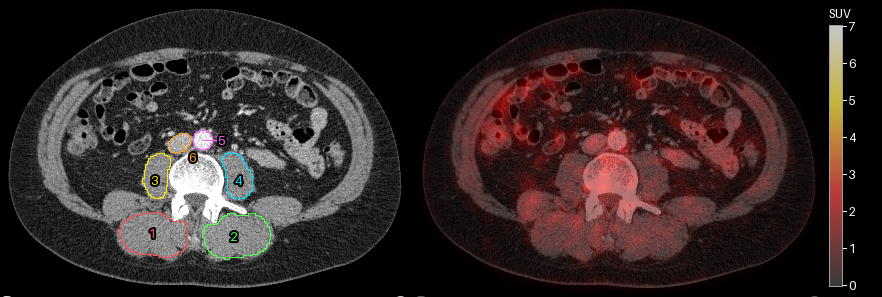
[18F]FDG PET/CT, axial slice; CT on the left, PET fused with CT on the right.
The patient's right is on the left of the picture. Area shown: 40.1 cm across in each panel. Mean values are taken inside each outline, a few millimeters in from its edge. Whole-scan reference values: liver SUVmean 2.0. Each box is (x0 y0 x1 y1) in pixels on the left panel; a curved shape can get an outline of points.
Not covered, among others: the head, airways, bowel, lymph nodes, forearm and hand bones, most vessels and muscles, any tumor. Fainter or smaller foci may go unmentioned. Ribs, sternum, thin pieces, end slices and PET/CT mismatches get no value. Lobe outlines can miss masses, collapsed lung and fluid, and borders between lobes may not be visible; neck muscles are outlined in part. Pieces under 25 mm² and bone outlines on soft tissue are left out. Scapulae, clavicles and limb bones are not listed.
Abdominal level.
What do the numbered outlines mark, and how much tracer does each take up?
1: right paraspinal muscles, mean SUV 1.0
2: left paraspinal muscles, mean SUV 0.9
3: right psoas muscle, mean SUV 0.9
4: left psoas muscle, mean SUV 0.9
5: aorta, mean SUV 1.7, similar to the liver
6: IVC, mean SUV 1.8, similar to the liver
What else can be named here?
Vertebrae (parts of two levels): (170 153 246 222) and (179 206 187 217) and (204 209 209 217); mean SUV 1.9